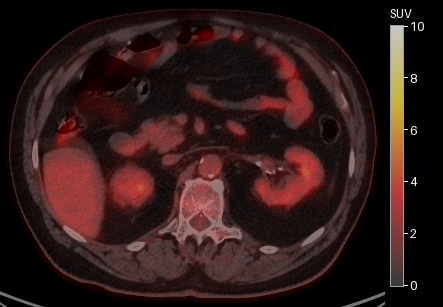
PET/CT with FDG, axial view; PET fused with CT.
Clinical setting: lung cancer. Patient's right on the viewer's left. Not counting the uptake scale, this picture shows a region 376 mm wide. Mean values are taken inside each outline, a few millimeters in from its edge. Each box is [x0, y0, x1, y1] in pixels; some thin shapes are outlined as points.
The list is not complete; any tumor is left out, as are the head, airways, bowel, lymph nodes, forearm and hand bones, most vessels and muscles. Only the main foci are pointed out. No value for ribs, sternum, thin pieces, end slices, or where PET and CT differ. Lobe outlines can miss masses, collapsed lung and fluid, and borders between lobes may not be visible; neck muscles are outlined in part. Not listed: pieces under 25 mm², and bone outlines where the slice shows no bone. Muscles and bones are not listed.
The slice passes through the abdomen.
Outlined structures:
- Left kidney: [254, 146, 323, 205]; mean SUV 3.1
- Right kidney: [111, 164, 153, 205]; mean SUV 3.1
- Liver: [43, 147, 104, 237]; mean SUV 2.5
- Pancreas: [142, 118, 183, 151]; mean SUV 1.8
- Aorta: [197, 155, 221, 175]; mean SUV 2.1
- IVC: [162, 153, 179, 165]
On PET there is increased uptake at [301, 166, 309, 177], in or next to the left kidney (SUV up to 4.4 here). Increased uptake in or close to the right kidney lies at [138, 185, 142, 190]; SUV up to 4.6 here.